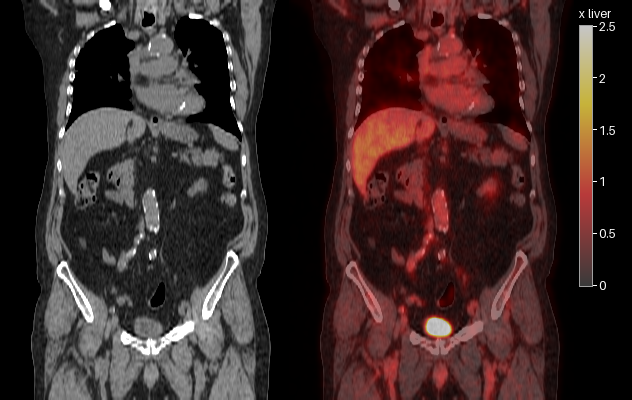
18F-FDG PET/CT, coronal reformat; left: CT; right: fused PET/CT.
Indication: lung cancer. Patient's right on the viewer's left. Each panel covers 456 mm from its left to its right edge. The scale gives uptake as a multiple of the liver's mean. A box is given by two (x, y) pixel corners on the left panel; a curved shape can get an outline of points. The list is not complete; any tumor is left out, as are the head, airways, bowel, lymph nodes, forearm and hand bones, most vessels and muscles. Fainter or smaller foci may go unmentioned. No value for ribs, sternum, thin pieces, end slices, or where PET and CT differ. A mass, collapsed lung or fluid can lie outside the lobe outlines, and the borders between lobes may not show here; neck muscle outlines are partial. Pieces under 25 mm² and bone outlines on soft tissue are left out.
The plane lies in the middle of the trunk.
The urinary bladder is at (135, 319)-(162, 336), peak over 2.5 x liver, where the scale ends. Left kidney at (188, 178)-(205, 196). Liver, (62, 106)-(130, 193) and (138, 119)-(145, 136), here 1.1 times the whole liver's mean. Left lower lobe, (192, 91)-(240, 140), mean uptake 0.2 times the liver's. Right lower lobe outline (77, 75) (85, 78) (86, 81) (96, 81) (102, 87) (107, 87) (108, 91) (115, 91) (116, 94) (126, 94) (124, 99) (128, 100) (131, 108) (122, 108) (121, 105) (97, 105) (96, 108) (86, 108) (67, 127) (74, 99) (74, 81): mean uptake 0.3 times the liver's. Right middle lobe (81, 66)-(129, 93): mean uptake 0.4 times the liver's. Left upper lobe, (175, 19)-(230, 99) and (206, 106)-(210, 111), mean uptake 0.2 times the liver's. The right upper lobe is at (75, 25)-(133, 74), mean uptake 0.2 times the liver's. Pancreas, (179, 150)-(219, 168) and (122, 159)-(134, 183), mean uptake 0.5 times the liver's. Spleen at (209, 125)-(237, 149). The stomach is at (160, 122)-(198, 143), mean uptake 0.5 times the liver's. The left thyroid lobe is at (158, 9)-(164, 24). Right thyroid lobe: (135, 6)-(141, 24). Myocardium (174, 81)-(203, 115): mean uptake 0.4 times the liver's. Left atrium, (138, 81)-(180, 111), mean uptake 0.8 times the liver's. The left ventricle is at (175, 91)-(191, 111). The aorta is at (142, 191)-(158, 224) and (149, 34)-(171, 55), mean uptake 0.8 times the liver's. Left iliac artery at (149, 247)-(156, 258) and (182, 300)-(186, 305). Left common iliac artery at (154, 228)-(157, 233). Right iliac artery at (118, 247)-(135, 271). Right common iliac artery at (134, 234)-(142, 243). The right external iliac artery is at (109, 306)-(114, 315). The left external iliac or femoral vein is at (178, 306)-(184, 318). The right external iliac or femoral vein is at (111, 316)-(117, 330). The inferior vena cava is at (127, 109)-(141, 143). Portal and splenic vein at (179, 147)-(200, 155) and (172, 153)-(177, 155). The pulmonary artery is at (140, 56)-(176, 74), mean uptake 0.8 times the liver's. Left gluteus medius, (233, 269)-(250, 324), mean uptake 0.3 times the liver's. The right gluteus medius is at (45, 287)-(63, 330), mean uptake 0.4 times the liver's. Left gluteus minimus (221, 281)-(234, 327): mean uptake 0.3 times the liver's. Right gluteus minimus (62, 281)-(75, 324): mean uptake 0.4 times the liver's. Left iliopsoas outline (223, 259) (222, 274) (210, 287) (201, 303) (199, 330) (194, 319) (188, 315) (187, 309) (190, 294) (196, 290) (196, 287) (202, 287) (210, 278) (214, 277) and (199, 334)-(222, 358): mean uptake 0.3 times the liver's. Right iliopsoas, (78, 281)-(107, 358), mean uptake 0.4 times the liver's. The left ilium is at outline (230, 250) (236, 256) (237, 265) (226, 278) (211, 315) (208, 318) (204, 318) (202, 309) (205, 300) (218, 278) (223, 274) (226, 256), mean uptake 0.4 times the liver's. The left hip bone is at outline (186, 322) (193, 322) (192, 330) (184, 333) (183, 336) (179, 336) (178, 340) (170, 340) (169, 343) (161, 347) (159, 352) (153, 355) (151, 341) (160, 341) (165, 334) (170, 334) (174, 328) (181, 328), mean uptake 0.4 times the liver's. Right ilium outline (61, 262) (66, 262) (69, 274) (87, 300) (92, 312) (92, 321) (86, 321) (80, 306) (73, 296) (71, 287) (63, 277) (59, 277) (57, 274) (56, 269) (61, 265): mean uptake 0.5 times the liver's. Right pubic bone, (122, 331)-(148, 355), mean uptake 0.4 times the liver's. Right clavicle: (100, 0)-(109, 8). The right ribs are at (105, 22)-(114, 27) and (87, 31)-(93, 40) and (74, 47)-(79, 52) and (70, 59)-(74, 68) and (70, 75)-(74, 80) and (67, 87)-(71, 96) and (67, 103)-(70, 115) and (59, 128)-(63, 136) and (58, 162)-(60, 171). Left ribs: (189, 16)-(200, 18) and (210, 22)-(218, 24) and (223, 34)-(228, 40) and (226, 47)-(231, 55) and (229, 62)-(231, 71) and (230, 81)-(235, 90) and (230, 97)-(234, 108) and (237, 122)-(242, 130) and (243, 156)-(245, 165) and (241, 191)-(245, 196).